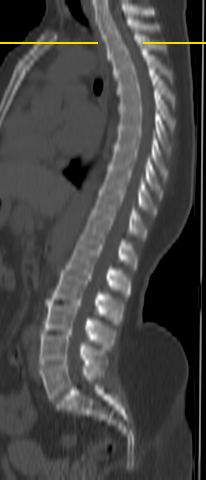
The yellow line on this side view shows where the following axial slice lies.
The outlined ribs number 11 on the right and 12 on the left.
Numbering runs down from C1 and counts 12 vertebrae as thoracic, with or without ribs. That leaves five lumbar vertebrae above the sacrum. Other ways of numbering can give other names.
The slice is at T3.
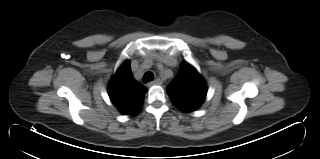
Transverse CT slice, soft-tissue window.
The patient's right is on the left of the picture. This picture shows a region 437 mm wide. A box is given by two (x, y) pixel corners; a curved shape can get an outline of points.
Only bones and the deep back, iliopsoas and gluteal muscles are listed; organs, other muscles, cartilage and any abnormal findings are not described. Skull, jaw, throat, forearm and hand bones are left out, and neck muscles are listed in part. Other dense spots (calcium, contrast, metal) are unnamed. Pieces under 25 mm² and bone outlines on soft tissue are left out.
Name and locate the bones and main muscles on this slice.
[{"structure": "T3 vertebra", "location": "(148, 86)-(164, 102) and (146, 106)-(167, 129)"}, {"structure": "left 1st rib", "location": "(185, 47)-(199, 72)"}, {"structure": "left 2nd rib", "location": "(206, 88)-(212, 100)"}, {"structure": "left 3rd rib", "location": "(193, 111)-(203, 116)"}, {"structure": "right 1st rib", "location": "(114, 51)-(128, 73)"}, {"structure": "right 2nd rib", "location": "(102, 92)-(110, 105)"}, {"structure": "right 3rd rib", "location": "(118, 116)-(128, 121)"}, {"structure": "sternum", "location": "(138, 36)-(176, 50)"}, {"structure": "left clavicle", "location": "(170, 47)-(179, 54)"}, {"structure": "right clavicle", "location": "(138, 49)-(144, 55)"}, {"structure": "left humerus", "location": "(246, 78)-(259, 91)"}, {"structure": "left scapula", "location": "outline (245, 83) (257, 92) (253, 97) (244, 99) (247, 112) (244, 118) (236, 123) (234, 119) (240, 106) (227, 97) (231, 92) (239, 90)"}, {"structure": "right scapula", "location": "(57, 85)-(85, 123)"}, {"structure": "left deep back muscles", "location": "(161, 113)-(178, 128)"}, {"structure": "right deep back muscles", "location": "(137, 114)-(154, 129)"}]